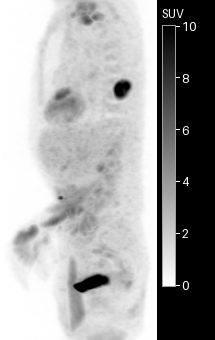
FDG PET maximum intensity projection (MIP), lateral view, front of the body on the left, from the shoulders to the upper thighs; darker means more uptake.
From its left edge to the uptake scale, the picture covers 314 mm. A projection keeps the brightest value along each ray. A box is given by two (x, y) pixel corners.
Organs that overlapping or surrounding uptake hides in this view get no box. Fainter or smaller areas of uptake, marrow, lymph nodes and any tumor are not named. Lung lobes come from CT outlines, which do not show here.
Heart (43, 69)-(96, 126): SUV up to 6.9 here. Liver, (36, 122)-(119, 192), around SUV 2.5 as projected. Bladder (69, 270)-(110, 295): peak above the display maximum of SUV 10. Kidney region, (77, 132)-(125, 228), SUV up to 5.5 here.
There is a focus of increased uptake at the level of the chest (peak above the display maximum of SUV 10), at (112, 78)-(132, 100). Increased uptake at the level of the chest covers (69, 0)-(104, 25) (SUV up to 6.9 here). A focus of increased uptake lies at the level of the pelvis, at (44, 203)-(67, 226); SUV up to 6.3 here. A focus of increased uptake lies at the level of the abdomen, at (68, 192)-(85, 205); SUV up to 6.3 here. A focus of increased uptake lies at the level of the pelvis, at (16, 225)-(37, 241); SUV up to 5.9 here.
Further increased uptake at (67, 261)-(83, 322), (64, 201)-(78, 217), (79, 216)-(88, 231) and (57, 195)-(63, 200) (highest among them: SUV up to 7.9 here) lies outside the named organs, though on this projection it may overlap them.